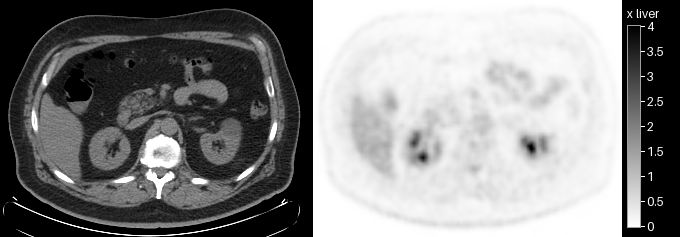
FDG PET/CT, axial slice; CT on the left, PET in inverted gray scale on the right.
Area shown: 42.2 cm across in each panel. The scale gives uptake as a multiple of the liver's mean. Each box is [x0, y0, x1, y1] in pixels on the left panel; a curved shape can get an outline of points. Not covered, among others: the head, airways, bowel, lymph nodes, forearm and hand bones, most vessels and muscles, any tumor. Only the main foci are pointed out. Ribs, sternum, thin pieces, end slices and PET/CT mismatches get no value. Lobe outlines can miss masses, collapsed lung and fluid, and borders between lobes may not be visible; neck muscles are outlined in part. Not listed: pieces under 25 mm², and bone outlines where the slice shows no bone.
Abdominal level.
On this slice:
Left adrenal: [189, 117, 199, 120]
Left kidney: [200, 121, 239, 164]; about 1.2 x liver
Right kidney: [90, 127, 129, 170]; about 1.6 x liver
Liver: [39, 94, 82, 178]; here 1.1 times the whole liver's mean
Pancreas: [127, 92, 154, 113]; about 0.5 x liver
Aorta: [160, 118, 178, 134]; about 0.8 x liver
IVC: [130, 117, 147, 127]
Left paraspinal muscles: [164, 182, 223, 206]; about 0.4 x liver
Right paraspinal muscles: [94, 182, 154, 204]; about 0.4 x liver
Vertebrae (parts of two levels): [146, 136, 179, 166] and [142, 158, 158, 166] and outline 149,173 155,175 157,179 161,179 165,176 171,177 161,186 159,198 157,198 156,184 147,177 and [168, 173, 173, 177]
Right ribs: [43, 77, 45, 85] and [32, 109, 36, 130] and [54, 170, 71, 182] and [112, 177, 134, 182]
Left ribs: [267, 78, 273, 96] and [270, 122, 276, 140] and [239, 167, 253, 179] and [191, 178, 208, 183]
On PET there is increased uptake at [209, 138, 222, 154], in or next to the left kidney (peak above the display maximum of 4 x liver). On PET there is increased uptake at [97, 133, 105, 147] and [103, 152, 114, 162], in or next to the right kidney (highest among them: up to 3.8 x liver).